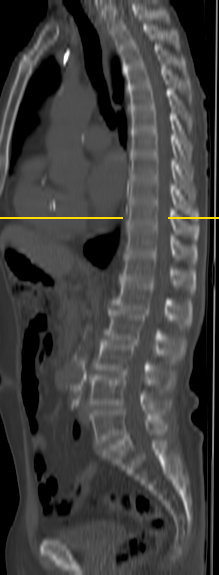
The yellow line on this side view shows where the following axial slice lies.
The line runs through the body of T10.
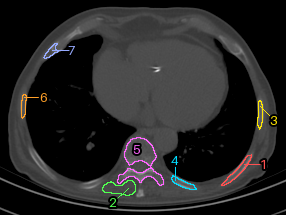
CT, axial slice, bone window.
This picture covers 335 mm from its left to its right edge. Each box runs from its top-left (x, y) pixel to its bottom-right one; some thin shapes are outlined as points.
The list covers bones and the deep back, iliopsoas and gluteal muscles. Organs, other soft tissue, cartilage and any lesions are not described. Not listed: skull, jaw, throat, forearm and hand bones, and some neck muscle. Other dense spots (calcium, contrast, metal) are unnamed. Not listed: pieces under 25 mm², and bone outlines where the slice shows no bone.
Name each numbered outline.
1: left 9th rib
2: right deep back muscles
3: left 8th rib
4: left 10th rib
5: T10 vertebra
6: right 8th rib
7: right 7th rib
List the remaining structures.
Part of T9: (136, 189) to (142, 196)
Left 7th rib: (235, 49) to (247, 64)
Right 9th rib: (30, 149) to (55, 180)
Right 10th rib: (79, 179) to (102, 188)
Left deep back muscles: (145, 181) to (179, 196)